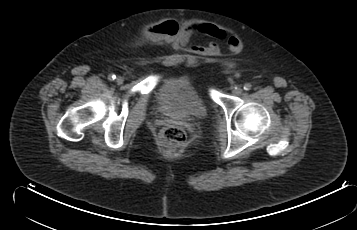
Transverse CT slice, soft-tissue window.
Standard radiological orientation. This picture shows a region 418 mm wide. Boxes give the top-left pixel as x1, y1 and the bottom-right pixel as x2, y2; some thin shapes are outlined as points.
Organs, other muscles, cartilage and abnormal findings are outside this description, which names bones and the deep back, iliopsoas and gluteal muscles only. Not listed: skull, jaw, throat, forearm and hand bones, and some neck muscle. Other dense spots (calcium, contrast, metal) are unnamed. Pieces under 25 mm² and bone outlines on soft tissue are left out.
The slice passes through the pelvis.
Left hip bone around the acetabulum at outline 212,91 243,101 244,105 233,112 231,121 242,132 256,139 229,157 223,157 228,146 225,113 212,98. Right acetabulum and ischium at x1=102 y1=98 x2=127 y2=148. Right superior pubic ramus: x1=130 y1=76 x2=157 y2=94. The left femur is at x1=235 y1=102 x2=270 y2=137 and x1=268 y1=140 x2=286 y2=154. Right femur: x1=57 y1=95 x2=114 y2=140. The left gluteus maximus is at x1=191 y1=153 x2=299 y2=191. Right gluteus maximus at x1=53 y1=145 x2=151 y2=181. Left iliopsoas: x1=250 y1=87 x2=275 y2=102. The right iliopsoas is at x1=83 y1=76 x2=105 y2=93.